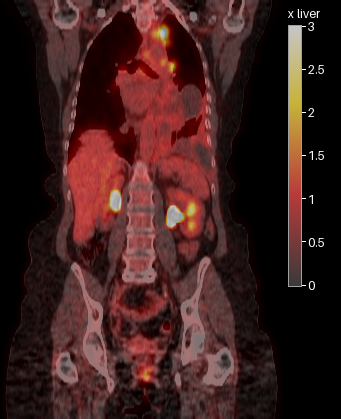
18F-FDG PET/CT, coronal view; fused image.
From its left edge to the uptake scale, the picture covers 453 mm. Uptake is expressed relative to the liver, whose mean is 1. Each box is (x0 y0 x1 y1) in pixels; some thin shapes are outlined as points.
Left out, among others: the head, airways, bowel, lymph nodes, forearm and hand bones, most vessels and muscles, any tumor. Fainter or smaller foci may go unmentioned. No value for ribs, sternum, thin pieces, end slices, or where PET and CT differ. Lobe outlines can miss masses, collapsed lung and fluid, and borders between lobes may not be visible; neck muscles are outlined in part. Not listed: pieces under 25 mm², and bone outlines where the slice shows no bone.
The plane lies in the middle of the trunk.
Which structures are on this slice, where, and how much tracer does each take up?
Left adrenal at (159 175 162 177). Right adrenal at (121 163 125 171). Left kidney, (167 188 204 237), about 1.2 x liver. The right kidney is at (93 175 123 230). Liver, (69 131 121 243), here 1.0 times the whole liver's mean. The lower lobe of the left lung is at (178 119 198 137). Lower lobe of the right lung (68 97 135 162): about 0.3 x liver. Middle lobe of the right lung, (78 81 118 108), about 0.3 x liver. Upper lobe of the left lung (165 16 204 96): about 0.3 x liver. Upper lobe of the right lung (80 13 141 87): about 0.2 x liver. Spleen (159 156 208 199): about 0.8 x liver. Left atrium (124 84 153 112): about 0.8 x liver. Aorta (140 116 154 162) and (148 44 162 62): about 0.8 x liver. Left iliac vein: (163 285 166 290). The IVC is at (119 119 128 133). Pulmonary artery: (116 75 134 83) and (155 63 166 74). The left gluteus maximus is at (220 403 229 415). The right gluteus maximus is at (59 400 66 415) and (54 328 57 340). Left gluteus medius, (203 266 232 346), about 0.3 x liver. Right gluteus medius, (55 272 80 352), about 0.3 x liver. Left gluteus minimus: outline 200,300 202,300 210,330 213,331 216,341 215,346 213,343 210,343 205,334 205,328 199,315. Right gluteus minimus: outline 83,310 85,310 86,313 86,324 82,343 79,349 72,349 80,334. The left psoas muscle is at (154 191 175 277), about 0.3 x liver. Left iliopsoas muscle (176 269 196 299): about 0.3 x liver. The right psoas muscle is at (109 191 126 271), about 0.3 x liver. Right iliopsoas muscle, (84 272 104 302), about 0.3 x liver. The left iliac bone and acetabulum are at (181 256 210 365), about 0.3 x liver. Left ischiopubic ramus and ischium at (173 372 180 387). Right iliac bone, acetabulum and ischium outline 73,263 79,266 85,290 91,299 101,306 99,330 106,356 106,374 113,381 110,393 107,387 107,378 101,374 98,368 88,362 83,349 83,341 88,327 88,310 80,287 80,281 71,268: about 0.4 x liver. The sacrum is at (126 275 152 284). The left clavicle is at (190 13 196 21). Right clavicle at (98 9 104 18). Left femur, (191 341 233 384), about 0.2 x liver. The right femur is at (56 353 77 384), about 0.2 x liver. Left humerus, (223 0 243 33), about 0.2 x liver. Right humerus, (53 0 78 27), about 0.2 x liver. Vertebrae (parts of 9 levels) (132 0 135 2) and (147 0 155 5) and (135 3 153 18) and (137 19 150 30) and (137 163 141 165) and (129 169 151 187) and (128 191 153 208) and (127 213 153 230) and (126 235 154 252) and (123 256 153 274): about 0.6 x liver. The right ribs are at (123 6 129 12) and (132 13 134 18) and (102 19 111 27) and (87 41 91 49) and (80 66 82 71) and (76 81 79 90) and (72 97 76 105) and (71 113 74 118) and (69 125 73 130) and (65 141 68 149) and (64 166 66 174) and (67 191 70 199). The left ribs are at outline 161,0 167,0 168,3 171,3 171,5 174,6 176,12 182,16 188,30 186,30 186,28 180,24 176,18 176,13 173,12 173,9 169,8 168,5 165,5 164,2 161,2 and (196 44 200 49) and (203 63 205 68) and (205 78 208 87) and (207 94 210 102) and (206 106 210 115) and (205 119 210 127) and (207 134 210 146) and (212 156 214 165) and (211 184 214 193).
Increased uptake in or close to the left kidney lies at (167 206 183 227) and (187 203 194 215); brightest of these: peak above the display maximum of 3 x liver. Increased uptake in or close to the right kidney lies at (110 191 120 212); peak above the display maximum of 3 x liver.
There is a focus of increased uptake in the chest, left of the midline, next to the upper lobe of the left lung (peak above the display maximum of 3 x liver), at (151 25 169 46). There is a focus of increased uptake in the chest, left of the midline, next to the upper lobe of the left lung and the pulmonary artery (up to 2.3 x liver), at (169 63 175 71). A focus of increased uptake lies in the chest, left of the midline, next to the pulmonary artery and the aorta, at (162 59 166 62); up to 1.8 x liver.